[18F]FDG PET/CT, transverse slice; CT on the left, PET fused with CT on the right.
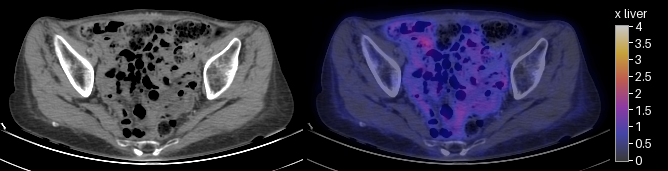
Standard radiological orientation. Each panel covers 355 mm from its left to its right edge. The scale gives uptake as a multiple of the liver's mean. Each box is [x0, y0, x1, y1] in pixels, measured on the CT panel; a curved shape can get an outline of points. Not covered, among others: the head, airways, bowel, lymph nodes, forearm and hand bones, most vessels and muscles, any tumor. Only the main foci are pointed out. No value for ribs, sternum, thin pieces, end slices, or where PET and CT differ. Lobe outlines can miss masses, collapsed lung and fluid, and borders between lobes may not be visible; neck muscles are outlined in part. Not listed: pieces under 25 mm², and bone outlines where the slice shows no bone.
Pelvic level.
The left external iliac artery is at [198, 43, 208, 59]. The right external iliac artery is at [93, 44, 97, 48]. Left external iliac vein: [197, 52, 200, 60]. Right external iliac vein: [96, 48, 101, 57]. Left gluteus maximus, outline 261,87 264,87 261,106 251,117 202,140 184,142 184,137 207,118, about 0.3 x liver. Right gluteus maximus outline 34,84 47,94 93,117 111,133 115,144 46,116 36,103: about 0.3 x liver. The left gluteus medius is at outline 260,36 266,38 269,47 269,66 264,84 244,97 230,98 256,64 257,40, about 0.3 x liver. Right gluteus medius, [26, 35, 58, 93], about 0.3 x liver. Left gluteus minimus, outline 250,38 255,40 250,66 240,85 226,95 225,92 242,60 246,42, about 0.3 x liver. Right gluteus minimus at outline 40,34 45,35 50,42 54,56 72,89 57,78 48,64 42,50. Left iliopsoas muscle, outline 240,26 243,26 245,31 233,37 219,51 206,59 199,56 200,47 212,43, about 0.4 x liver. Right iliopsoas muscle outline 54,27 92,47 96,53 95,61 91,63 85,59 55,32: about 0.4 x liver. Left iliac bone, [204, 39, 240, 99], about 0.3 x liver. The right iliac bone is at [54, 35, 93, 96], about 0.4 x liver. The sacrum is at [118, 139, 177, 154].